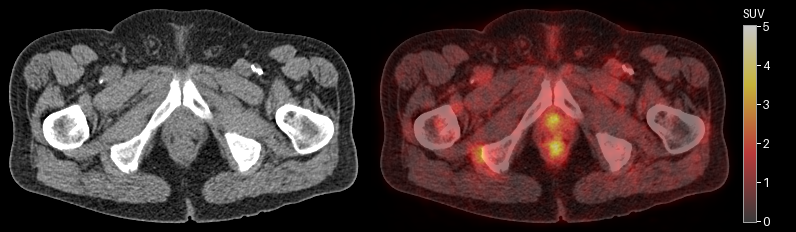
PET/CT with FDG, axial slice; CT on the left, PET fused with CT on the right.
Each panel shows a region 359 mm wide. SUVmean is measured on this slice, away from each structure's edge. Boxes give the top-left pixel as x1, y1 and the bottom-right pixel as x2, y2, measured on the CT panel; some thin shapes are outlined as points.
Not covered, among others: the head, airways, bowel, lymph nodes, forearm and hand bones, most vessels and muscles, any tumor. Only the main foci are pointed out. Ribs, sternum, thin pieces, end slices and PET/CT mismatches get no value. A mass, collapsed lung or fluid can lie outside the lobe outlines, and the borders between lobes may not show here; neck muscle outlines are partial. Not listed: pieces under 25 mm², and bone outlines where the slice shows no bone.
Pelvis.
| Structure | Location | Uptake |
|---|---|---|
| left gluteus maximus | x1=206 y1=152 x2=334 y2=202 | SUVmean 0.7 |
| right gluteus maximus | x1=35 y1=151 x2=168 y2=201 | SUVmean 0.6 |
| left iliopsoas | x1=272 y1=80 x2=291 y2=102 | SUVmean 0.9 |
| right iliopsoas | x1=80 y1=95 x2=89 y2=110 | - |
| left ischium | x1=224 y1=132 x2=260 y2=171 | SUVmean 1.1 |
| left pubic bone | x1=183 y1=78 x2=211 y2=122 | SUVmean 1.2 |
| right ischium and pubic bone | outline 173,78 177,80 180,91 179,104 152,129 137,157 136,168 121,170 110,156 112,146 128,142 146,128 166,99 | SUVmean 1.2 |
| left femur | x1=275 y1=104 x2=333 y2=153 | SUVmean 0.5 |
| right femur | x1=42 y1=105 x2=88 y2=150 | SUVmean 1.0 |